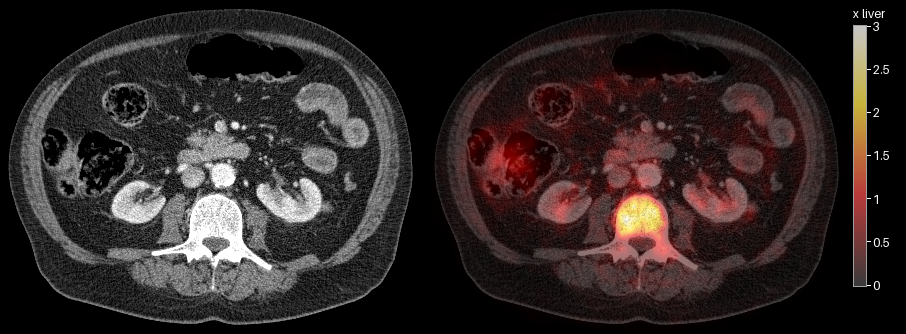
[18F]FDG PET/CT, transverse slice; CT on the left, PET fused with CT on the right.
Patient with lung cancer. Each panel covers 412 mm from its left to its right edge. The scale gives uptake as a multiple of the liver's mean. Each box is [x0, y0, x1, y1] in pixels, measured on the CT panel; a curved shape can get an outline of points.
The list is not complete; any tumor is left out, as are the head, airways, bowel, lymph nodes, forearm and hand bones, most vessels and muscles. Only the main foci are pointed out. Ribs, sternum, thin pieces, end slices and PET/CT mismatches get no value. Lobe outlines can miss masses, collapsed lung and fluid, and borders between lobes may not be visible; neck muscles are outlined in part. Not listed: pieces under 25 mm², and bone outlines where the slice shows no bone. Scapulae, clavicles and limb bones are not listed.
Abdominal level.
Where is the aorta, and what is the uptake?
At [209, 163, 235, 186]; mean uptake 0.5 times the liver's.
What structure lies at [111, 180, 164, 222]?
Right kidney, mean uptake 0.5 times the liver's.
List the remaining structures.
Left kidney: [257, 177, 321, 222]; mean uptake 0.6 times the liver's
Left psoas: [243, 202, 265, 246]; mean uptake 0.3 times the liver's
Right deep back muscles: [134, 259, 208, 293]; mean uptake 0.2 times the liver's
Inferior vena cava: [182, 167, 204, 187]; mean uptake 0.4 times the liver's
Left deep back muscles: [220, 264, 288, 299]; mean uptake 0.2 times the liver's
Vertebra: outline 216,194 235,202 241,213 242,242 251,253 270,265 268,269 247,256 242,256 239,261 227,256 217,259 231,244 222,236 205,236 201,244 210,255 202,253 190,261 182,252 153,255 153,251 184,243 189,238 189,220 196,203 203,197; mean uptake 1.8 times the liver's
Right psoas: [162, 196, 185, 241]; mean uptake 0.2 times the liver's
Pancreas: [188, 130, 212, 146]